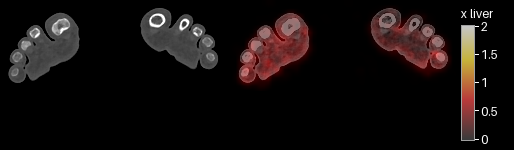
18F-FDG PET/CT, transverse slice (bone window); CT on the left, PET fused with CT on the right.
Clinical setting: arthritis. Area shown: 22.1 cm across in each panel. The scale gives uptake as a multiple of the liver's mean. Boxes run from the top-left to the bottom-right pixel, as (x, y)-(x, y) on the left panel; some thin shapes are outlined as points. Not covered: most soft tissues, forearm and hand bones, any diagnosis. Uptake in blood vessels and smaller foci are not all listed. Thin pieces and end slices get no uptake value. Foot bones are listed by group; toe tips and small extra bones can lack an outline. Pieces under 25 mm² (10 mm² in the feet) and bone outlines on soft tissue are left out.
Ankle or foot level.
| Structure | Location |
|---|---|
| left toe bones | (148, 13)-(166, 29) and (178, 18)-(189, 32) and (193, 27)-(201, 37) and (204, 38)-(210, 46) and (208, 55)-(213, 60) |
| right toe bones | (52, 18)-(69, 35) and (30, 28)-(40, 38) and (21, 41)-(29, 49) and (13, 53)-(21, 61) and (12, 70)-(17, 75) |